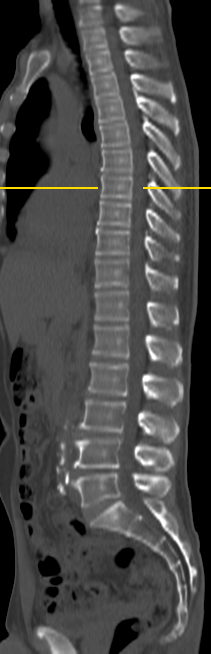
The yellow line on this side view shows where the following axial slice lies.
The line runs through the body of T8.
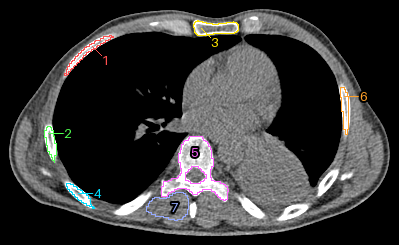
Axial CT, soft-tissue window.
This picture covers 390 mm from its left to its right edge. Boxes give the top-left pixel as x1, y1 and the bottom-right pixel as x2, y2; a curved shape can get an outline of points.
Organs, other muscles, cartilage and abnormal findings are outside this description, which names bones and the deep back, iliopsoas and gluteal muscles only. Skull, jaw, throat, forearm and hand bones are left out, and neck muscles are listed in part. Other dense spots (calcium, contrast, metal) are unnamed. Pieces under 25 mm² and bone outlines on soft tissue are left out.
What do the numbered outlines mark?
1: right rib 5
2: right rib 6
3: sternum
4: right rib 7
5: T8
6: left rib 5
7: right paraspinal muscles
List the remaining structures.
Part of T7: x1=191 y1=203 x2=196 y2=216
Left rib 6: x1=318 y1=170 x2=336 y2=196
Left rib 7: x1=278 y1=204 x2=307 y2=220
Left rib 8: x1=237 y1=194 x2=262 y2=216
Right rib 8: x1=117 y1=192 x2=150 y2=214
Left scapula: x1=341 y1=173 x2=351 y2=179
Left paraspinal muscles: x1=198 y1=193 x2=243 y2=222